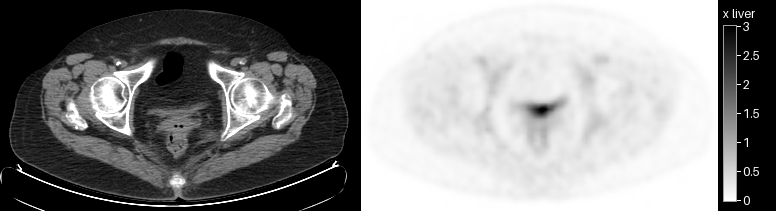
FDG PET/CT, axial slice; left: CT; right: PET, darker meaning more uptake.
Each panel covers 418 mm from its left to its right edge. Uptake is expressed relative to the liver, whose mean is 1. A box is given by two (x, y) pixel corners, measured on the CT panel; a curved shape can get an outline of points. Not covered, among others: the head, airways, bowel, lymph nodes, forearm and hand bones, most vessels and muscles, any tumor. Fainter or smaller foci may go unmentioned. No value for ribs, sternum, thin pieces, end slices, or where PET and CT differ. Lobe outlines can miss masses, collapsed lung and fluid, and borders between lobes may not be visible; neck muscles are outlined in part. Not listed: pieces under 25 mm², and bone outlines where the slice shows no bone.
Pelvis.
Anatomy and uptake:
- Left femoral artery: (239, 58)-(246, 64)
- Right femoral artery: (114, 58)-(119, 64)
- Left femoral vein: (230, 58)-(238, 66)
- Right femoral vein: (120, 61)-(127, 67)
- Left gluteus maximus: outline (295, 124) (300, 125) (297, 137) (282, 149) (210, 179) (195, 179) (199, 167) (210, 159) (261, 138) (279, 134); about 0.2 x liver
- Right gluteus maximus: outline (54, 125) (72, 134) (104, 141) (127, 150) (158, 172) (159, 183) (152, 184) (107, 162) (69, 148) (54, 134); about 0.3 x liver
- Right gluteus medius: (44, 91)-(68, 124); about 0.4 x liver
- Left iliopsoas muscle: (251, 62)-(271, 80); about 0.3 x liver
- Right iliopsoas muscle: (84, 60)-(110, 72); about 0.3 x liver
- Left pelvic bone around the acetabulum: outline (211, 63) (244, 75) (243, 80) (232, 91) (234, 103) (242, 110) (258, 116) (224, 140) (221, 137) (228, 122) (226, 97) (221, 85) (211, 75); about 0.6 x liver
- Right pelvic bone around the acetabulum: outline (151, 61) (153, 64) (148, 76) (134, 89) (130, 99) (130, 134) (106, 125) (98, 118) (97, 111) (111, 111) (123, 99) (124, 89) (115, 79) (114, 73) (132, 71); about 0.5 x liver
- Coccyx or lowest sacrum: (170, 176)-(184, 186)
- Left femur: (231, 77)-(291, 126); about 0.2 x liver
- Right femur: (88, 76)-(126, 113) and (67, 102)-(85, 127); about 0.3 x liver
There is also increased uptake at (171, 105)-(189, 115) (peak above the display maximum of 3 x liver).